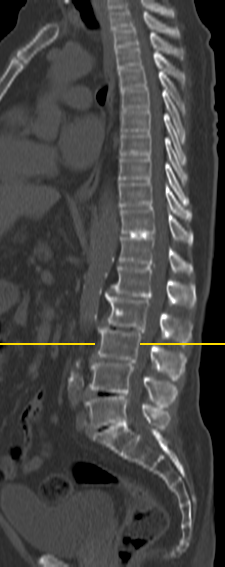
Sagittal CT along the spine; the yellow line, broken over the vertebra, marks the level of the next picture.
The slice is at L3.
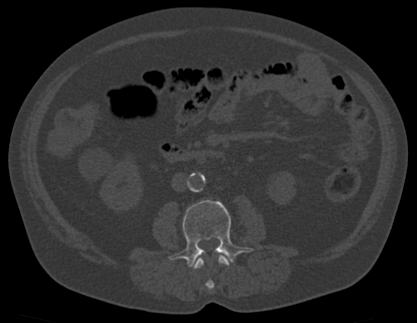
CT, axial slice, bone window.
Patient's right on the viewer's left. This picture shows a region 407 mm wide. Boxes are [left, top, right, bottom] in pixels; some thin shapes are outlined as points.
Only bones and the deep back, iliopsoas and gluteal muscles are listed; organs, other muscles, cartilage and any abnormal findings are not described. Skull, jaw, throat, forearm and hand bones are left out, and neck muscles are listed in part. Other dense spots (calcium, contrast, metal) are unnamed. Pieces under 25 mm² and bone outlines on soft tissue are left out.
Anatomy:
- Part of L2: [194, 258, 203, 266] and [219, 255, 227, 263] and [207, 280, 213, 286]
- L3 vertebra: [168, 200, 252, 265]
- Left deep back muscles: [219, 254, 286, 296]
- Right deep back muscles: [136, 261, 204, 299]
- Left psoas: [236, 197, 264, 242]
- Right psoas: [154, 203, 178, 246]